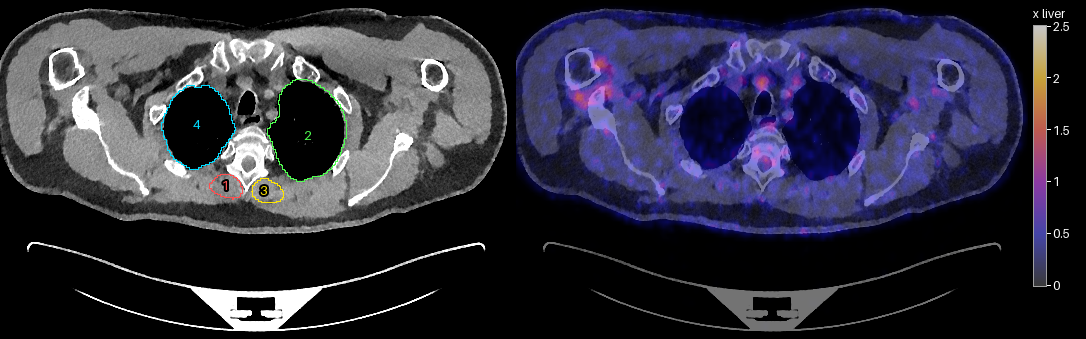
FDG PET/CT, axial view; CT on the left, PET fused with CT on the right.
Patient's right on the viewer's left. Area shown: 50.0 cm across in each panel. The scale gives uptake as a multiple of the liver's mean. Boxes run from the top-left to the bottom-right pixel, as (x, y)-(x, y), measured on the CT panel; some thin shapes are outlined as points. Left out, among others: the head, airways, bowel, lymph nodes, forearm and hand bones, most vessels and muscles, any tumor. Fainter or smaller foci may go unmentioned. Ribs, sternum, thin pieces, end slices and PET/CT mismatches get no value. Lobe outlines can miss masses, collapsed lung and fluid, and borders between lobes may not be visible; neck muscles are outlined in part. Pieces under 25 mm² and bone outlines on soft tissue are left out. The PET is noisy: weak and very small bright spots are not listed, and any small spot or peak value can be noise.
Thoracic level.
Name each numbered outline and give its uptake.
1: right deep back muscles, mean uptake 0.4 times the liver's
2: left upper lobe, mean uptake 0.2 times the liver's
3: left deep back muscles, mean uptake 0.3 times the liver's
4: right upper lobe, mean uptake 0.2 times the liver's
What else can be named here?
Left clavicle: (276, 56)-(283, 64)
Right clavicle: (213, 44)-(228, 69)
Left humerus: (422, 57)-(449, 90); mean uptake 0.2 times the liver's
Right humerus: (49, 48)-(82, 87); mean uptake 0.3 times the liver's
Left scapula: outline (399, 134) (404, 134) (412, 140) (409, 149) (393, 159) (386, 176) (374, 192) (351, 205) (353, 197) (367, 193) (381, 181) (390, 165) (394, 143)
Right scapula: outline (75, 111) (95, 114) (109, 158) (118, 170) (140, 180) (146, 188) (145, 195) (131, 178) (113, 170) (97, 136) (78, 129); mean uptake 0.5 times the liver's
Sternum: (228, 40)-(275, 61)
Vertebrae (parts of two levels): (239, 128)-(266, 138) and (229, 140)-(266, 193); mean uptake 0.6 times the liver's
Right ribs: (177, 66)-(202, 91) and (151, 106)-(165, 124) and (221, 142)-(233, 157) and (166, 160)-(190, 177)
Left ribs: (292, 56)-(319, 83) and (334, 88)-(351, 113) and (266, 146)-(272, 159) and (332, 151)-(348, 176)